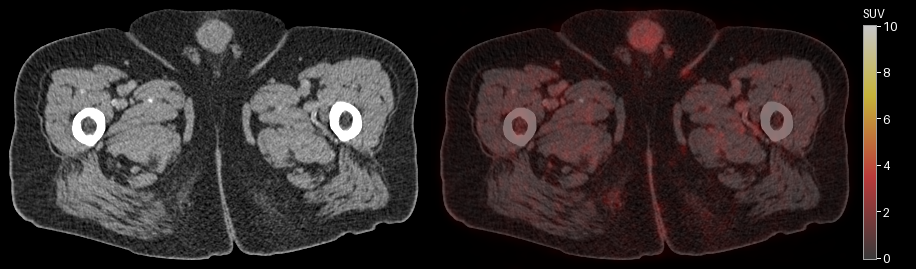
FDG PET/CT, axial slice; CT on the left, PET fused with CT on the right.
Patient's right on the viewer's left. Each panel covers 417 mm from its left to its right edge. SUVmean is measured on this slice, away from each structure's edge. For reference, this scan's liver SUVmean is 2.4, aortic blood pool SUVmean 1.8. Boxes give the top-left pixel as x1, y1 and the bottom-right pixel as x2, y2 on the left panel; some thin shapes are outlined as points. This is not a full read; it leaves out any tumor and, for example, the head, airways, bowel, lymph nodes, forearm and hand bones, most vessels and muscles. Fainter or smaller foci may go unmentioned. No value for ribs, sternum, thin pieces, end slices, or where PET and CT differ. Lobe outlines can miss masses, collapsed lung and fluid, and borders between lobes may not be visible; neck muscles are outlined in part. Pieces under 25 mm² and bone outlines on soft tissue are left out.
Level of the upper thighs, below the pelvic bones.
Anatomy and uptake:
- Left gluteus maximus: x1=320 y1=166 x2=380 y2=210; SUVmean 0.5
- Right gluteus maximus: x1=64 y1=166 x2=162 y2=234; SUVmean 0.6
- Left femur: x1=329 y1=101 x2=361 y2=140; SUVmean 0.7
- Right femur: x1=72 y1=107 x2=104 y2=145; SUVmean 1.0